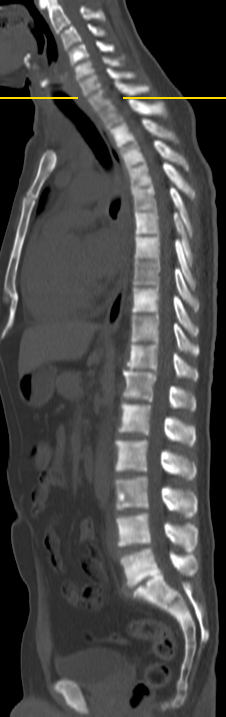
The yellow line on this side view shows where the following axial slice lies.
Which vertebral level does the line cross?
The slice is at C7.
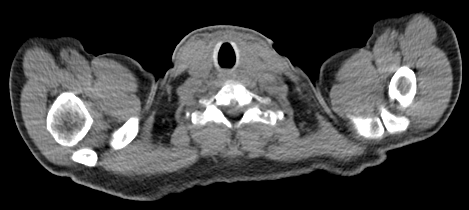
Transverse CT slice, soft-tissue window.
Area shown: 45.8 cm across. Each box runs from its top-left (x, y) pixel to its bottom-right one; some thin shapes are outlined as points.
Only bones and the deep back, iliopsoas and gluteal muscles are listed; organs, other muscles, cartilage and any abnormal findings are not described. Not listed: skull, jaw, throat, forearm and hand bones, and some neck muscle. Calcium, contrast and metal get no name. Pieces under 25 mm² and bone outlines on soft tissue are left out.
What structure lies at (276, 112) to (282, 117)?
Left 1st rib.
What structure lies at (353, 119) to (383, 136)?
Left clavicle.
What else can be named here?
Right humerus: (47, 92) to (92, 146)
Right scapula: (72, 147) to (96, 165)
Part of T1: (244, 108) to (275, 124) and (191, 111) to (209, 124) and (211, 109) to (221, 114)
Right deep back muscles (part): (195, 124) to (226, 151)
Left scapula: (381, 106) to (407, 131)
Left deep back muscles (part): (239, 123) to (269, 153)
Right clavicle: (109, 119) to (137, 148)
C7 vertebra: (214, 86) to (270, 104) and (199, 99) to (229, 125) and (242, 117) to (250, 121)
Left humerus: (389, 65) to (415, 107)